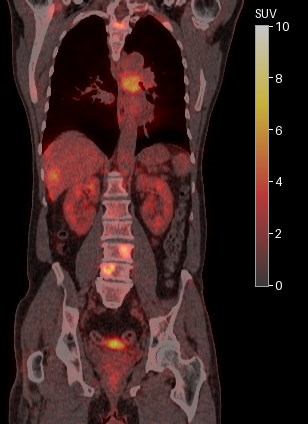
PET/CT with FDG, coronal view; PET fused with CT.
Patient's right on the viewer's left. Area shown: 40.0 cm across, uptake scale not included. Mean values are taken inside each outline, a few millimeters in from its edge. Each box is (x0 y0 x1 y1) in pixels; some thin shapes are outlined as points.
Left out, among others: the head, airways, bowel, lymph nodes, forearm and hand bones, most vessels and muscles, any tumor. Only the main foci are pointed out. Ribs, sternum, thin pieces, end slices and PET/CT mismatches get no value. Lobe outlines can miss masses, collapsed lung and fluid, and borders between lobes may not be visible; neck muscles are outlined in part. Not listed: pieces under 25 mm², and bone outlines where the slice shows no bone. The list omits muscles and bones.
The plane lies in the back part of the trunk.
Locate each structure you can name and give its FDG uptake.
On this slice:
Left adrenal: (135 169 138 173)
Right adrenal: (98 165 102 172)
Left kidney: (136 174 171 234); mean SUV 2.4
Right kidney: (62 176 98 234); mean SUV 2.8
Liver: (43 131 103 200); mean SUV 2.2
Lower lobe of the left lung: outline 147,92 152,96 157,96 162,101 164,113 169,122 174,122 185,128 185,134 188,137 188,149 178,143 158,140 144,145 135,153 137,135 148,131 150,128 148,126 157,126 162,115 159,107 146,97; mean SUV 0.3
Lower lobe of the right lung: (43 62 118 155); mean SUV 0.6
Upper lobe of the left lung: (123 17 184 127); mean SUV 0.5
Upper lobe of the right lung: (51 15 108 80); mean SUV 0.4
Pancreas: (161 176 166 179)
Spleen: (172 152 190 175); mean SUV 1.6
Stomach with its contents: (138 143 169 164); mean SUV 1.5
Aorta: (117 118 136 173) and (125 53 143 74); mean SUV 1.6
Portal or splenic vein: (163 167 167 170)
Pulmonary artery: (139 71 149 78)
Increased uptake in or close to the right kidney lies at (88 184 92 188); SUV up to 4.7 here.
Focal uptake in the spine, at (103 265 114 273): SUV up to 6.2 here. Focal uptake in the chest, left of the midline, next to the aorta, at (120 73 143 89): SUV up to 6.1 here. Focal uptake in the spine, at (120 246 127 256): SUV up to 5.3 here. There is a focus of increased uptake at the edge of the spine (SUV up to 4.6 here), at (114 21 122 29). A focus of increased uptake lies at the level of the lower neck, 11 cm right of the midline, at (51 8 53 10); SUV up to 3.1 here. Uptake next to a vertebra can come from degenerative change or muscle, though infection, inflammation or a tumor can look alike.
There is also increased uptake at (105 338 124 348) and (48 171 58 181) (highest among them: SUV up to 7.4 here).